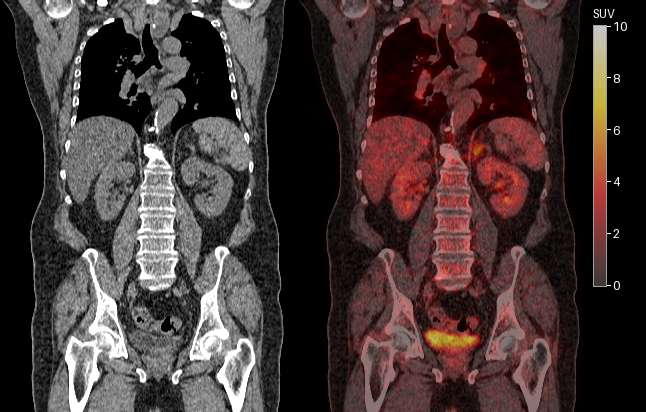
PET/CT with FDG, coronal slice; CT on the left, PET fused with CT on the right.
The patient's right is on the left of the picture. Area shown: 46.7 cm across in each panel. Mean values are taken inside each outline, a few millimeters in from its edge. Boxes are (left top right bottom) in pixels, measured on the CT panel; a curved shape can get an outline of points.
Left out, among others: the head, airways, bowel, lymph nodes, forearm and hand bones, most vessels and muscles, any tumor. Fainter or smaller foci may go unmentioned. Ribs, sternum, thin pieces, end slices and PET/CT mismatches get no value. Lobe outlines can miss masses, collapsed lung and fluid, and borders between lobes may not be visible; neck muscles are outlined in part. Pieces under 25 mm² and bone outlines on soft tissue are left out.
The plane lies in the middle of the trunk.
Structures:
Right adrenal gland: (129 148 133 156)
Urinary bladder: (129 330 181 349); peak SUV 7.9 in this picture
Left kidney: (181 157 231 216); SUVmean about 2.7, above the liver
Right kidney: (94 161 134 220); SUVmean about 2.8, above the liver
Liver: (65 116 134 203); SUVmean about 2.2
Left lower lobe: (171 84 236 134); SUVmean about 0.9, below the liver
Right lower lobe: outline 116,86 118,86 117,98 121,101 128,99 128,102 124,103 125,107 133,107 133,103 137,102 141,94 145,94 148,99 150,108 143,116 139,134 129,121 116,115 107,115 106,113 85,115 83,111 80,113 79,107 84,103 92,103 103,97 115,96 and (77 112 78 119); SUVmean about 0.7, well below the liver
Right middle lobe: (79 88 115 104)
Left upper lobe: (171 15 229 98); SUVmean about 0.6, well below the liver
Right upper lobe: (79 19 139 96); SUVmean about 0.7, well below the liver
Pancreas: (215 157 224 162)
Spleen: (192 118 250 169); SUVmean about 2.2, similar to the liver
Right thyroid lobe: (137 9 142 20)
Aorta: (154 97 177 130) and (161 37 180 53); SUVmean about 1.8, below the liver
Left iliac vein: (179 283 187 293)
Right iliac vein: (129 283 133 289)
Pulmonary artery: (167 58 186 70) and (124 81 142 87); SUVmean about 1.5, below the liver
Left gluteus medius: (224 257 259 334); SUVmean about 0.9
Right gluteus medius: (54 260 85 342); SUVmean about 0.9
Left gluteus minimus: outline 220,290 223,292 224,304 229,317 237,328 236,334 227,329 223,316 220,314 218,308 218,292; SUVmean about 1.0
Right gluteus minimus: outline 89,287 93,288 93,293 95,294 95,302 97,303 95,314 87,329 71,334 82,321 87,310; SUVmean about 0.9
Left psoas: (174 191 199 267); SUVmean about 0.8
Left iliopsoas: (197 260 215 293); SUVmean about 0.9
Right iliopsoas: (96 191 137 297); SUVmean about 0.9
Left ilium and acetabulum: outline 218,245 228,249 217,285 217,314 224,329 228,332 224,338 208,345 210,353 207,359 191,360 190,350 201,319 202,296 213,286 218,274 218,260 215,254; SUVmean about 1.2
Left inferior pubic (ischiopubic) ramus and ischium: (171 369 181 383)
Right ilium and acetabulum: outline 89,247 90,249 95,249 97,253 97,259 95,260 97,280 114,302 117,323 123,337 123,345 126,348 126,357 112,357 110,350 113,345 109,337 104,334 94,334 90,329 96,315 98,298 96,297 96,290 94,289 88,264 82,256 85,249; SUVmean about 1.2
Right inferior pubic (ischiopubic) ramus: (136 369 145 381)
Sacrum: (148 283 168 289)
Left clavicle: (192 0 197 1)
Right clavicle: (98 0 106 6)
Left femur: (204 335 254 411); SUVmean about 0.8
Right femur: (65 331 114 411); SUVmean about 0.8
Left humerus: (227 0 253 8); SUVmean about 0.6
Right humerus: (46 0 71 18); SUVmean about 0.5
Vertebrae (parts of 7 levels): (147 0 157 3) and (146 150 168 168) and (141 170 172 188) and (138 193 175 211) and (138 213 173 231) and (137 236 175 254) and (137 258 175 278); SUVmean about 2.3
Right ribs: (105 19 112 23) and (88 30 96 35) and (80 43 84 50) and (76 56 79 63) and (76 69 79 76) and (74 82 78 89) and (73 97 77 106) and (71 116 75 124) and (65 140 68 149) and (61 169 64 177) and (66 195 70 201)
Left ribs: (193 11 201 18) and (212 21 218 25) and (221 32 225 38) and (224 45 228 53) and (226 58 230 66) and (229 73 233 81) and (230 90 235 98) and (236 109 239 119) and (244 133 247 143) and (249 161 251 171) and (245 189 248 198)
On PET there is increased uptake at (199 184 203 186), (207 197 215 203) and (215 174 220 183), in or next to the left kidney (brightest of these: peak SUV 5.1 in this picture). On PET there is increased uptake at (104 176 108 179), (104 185 106 192) and (109 202 113 209), in or next to the right kidney (brightest of these: peak SUV 4.7 in this picture).
A focus of increased uptake lies in the lower chest or upper abdomen, left of the midline, at (177 144 186 154); peak SUV 6.1 in this picture. A focus of increased uptake lies in the chest, right of the midline, next to the right lower lobe, at (121 90 126 98); peak SUV 3.7 in this picture.